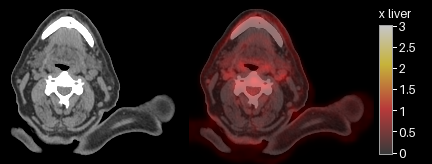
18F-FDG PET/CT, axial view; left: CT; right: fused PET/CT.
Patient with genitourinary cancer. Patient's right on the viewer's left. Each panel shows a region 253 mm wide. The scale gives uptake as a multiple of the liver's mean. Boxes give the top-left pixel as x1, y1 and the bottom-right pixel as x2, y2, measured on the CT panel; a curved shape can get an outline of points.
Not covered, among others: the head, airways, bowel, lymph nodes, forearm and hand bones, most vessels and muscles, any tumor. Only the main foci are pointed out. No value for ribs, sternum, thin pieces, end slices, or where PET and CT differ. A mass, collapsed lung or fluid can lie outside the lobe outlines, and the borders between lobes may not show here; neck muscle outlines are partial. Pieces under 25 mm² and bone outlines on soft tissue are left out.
Level of the upper cervical spine.
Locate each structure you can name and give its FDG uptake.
Cervical vertebra: x1=45 y1=72 x2=82 y2=106; about 0.8 x liver